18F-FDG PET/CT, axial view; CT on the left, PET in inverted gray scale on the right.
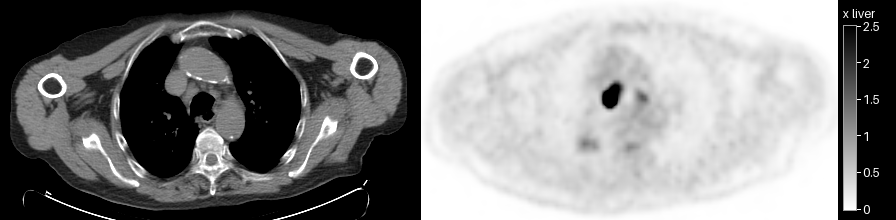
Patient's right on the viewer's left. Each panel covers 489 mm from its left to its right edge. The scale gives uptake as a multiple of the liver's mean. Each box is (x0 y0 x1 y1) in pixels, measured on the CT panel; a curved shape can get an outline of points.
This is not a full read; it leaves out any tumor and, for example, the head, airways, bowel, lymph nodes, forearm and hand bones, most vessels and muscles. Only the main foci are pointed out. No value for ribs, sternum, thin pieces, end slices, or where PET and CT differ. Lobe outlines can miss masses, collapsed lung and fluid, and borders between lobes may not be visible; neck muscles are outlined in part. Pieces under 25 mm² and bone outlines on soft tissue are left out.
Thoracic level.
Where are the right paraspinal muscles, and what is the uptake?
At (182 175 207 193); about 0.5 x liver.
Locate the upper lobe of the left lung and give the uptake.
At (211 37 299 156); about 0.2 x liver.
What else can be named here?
Right humerus: (38 73 66 97); about 0.3 x liver
Right scapula: outline 92,132 97,135 112,164 126,177 137,180 137,185 116,175 108,159 98,148 87,147 84,144 83,137
Right ribs: (125 38 150 75) and (114 101 118 119) and (117 134 127 151) and (130 161 145 177)
Lower lobe of the left lung: (230 138 279 170); about 0.3 x liver
Sternum: (180 22 231 39)
Aorta: (180 47 226 82) and (216 101 244 138); about 0.7 x liver
Vertebrae (parts of two levels): (197 128 222 143) and (192 143 230 178) and (210 178 214 193)
Left ribs: (261 34 287 65) and (300 89 305 105) and (295 120 303 137) and (226 148 230 157) and (282 149 294 163)
Left paraspinal muscles: (217 173 243 190); about 0.4 x liver
Left humerus: (350 52 377 78); about 0.2 x liver
Left scapula: outline 326,116 336,119 335,129 317,140 303,168 297,174 290,175 289,171 296,169 305,159
Upper lobe of the right lung: (120 38 198 177); about 0.3 x liver
There is a focus of increased uptake in the chest, right of the midline, next to the upper lobe of the right lung (peak above the display maximum of 2.5 x liver), at (181 81 201 108).